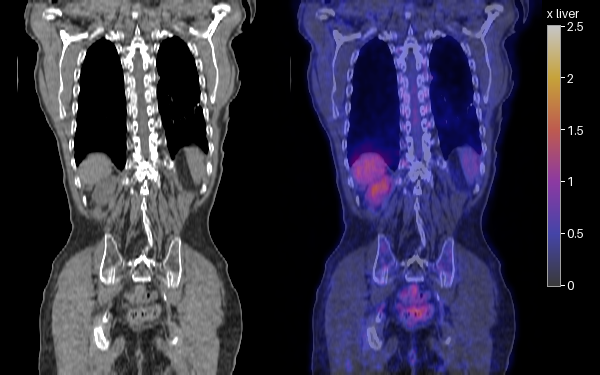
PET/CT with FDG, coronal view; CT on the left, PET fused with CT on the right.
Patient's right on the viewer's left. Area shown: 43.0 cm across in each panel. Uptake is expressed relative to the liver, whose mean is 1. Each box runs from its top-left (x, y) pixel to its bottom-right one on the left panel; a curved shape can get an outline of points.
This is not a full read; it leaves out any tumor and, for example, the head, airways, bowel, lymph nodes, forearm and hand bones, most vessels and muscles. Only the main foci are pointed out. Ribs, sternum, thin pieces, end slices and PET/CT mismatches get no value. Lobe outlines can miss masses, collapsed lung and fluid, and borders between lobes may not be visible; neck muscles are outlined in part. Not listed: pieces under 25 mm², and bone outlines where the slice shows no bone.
The plane lies in the back part of the trunk.
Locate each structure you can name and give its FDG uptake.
The right kidney is at (92, 178) to (116, 202), mean uptake 1.3 times the liver's. Liver (79, 153) to (111, 186): here 1.1 times the whole liver's mean. Left lower lobe, (157, 69) to (208, 155), mean uptake 0.3 times the liver's. The right lower lobe is at (74, 56) to (125, 168), mean uptake 0.3 times the liver's. Left upper lobe (157, 37) to (198, 86): mean uptake 0.2 times the liver's. The right upper lobe is at (82, 37) to (116, 71), mean uptake 0.2 times the liver's. Spleen (185, 147) to (203, 183): mean uptake 0.6 times the liver's. Left deep back muscles (148, 181) to (184, 258) and (140, 9) to (159, 40): mean uptake 0.3 times the liver's. Right deep back muscles, (107, 194) to (144, 255) and (115, 9) to (133, 43), mean uptake 0.3 times the liver's. The left gluteus maximus is at (170, 250) to (220, 374), mean uptake 0.2 times the liver's. Right gluteus maximus (52, 250) to (118, 374): mean uptake 0.3 times the liver's. Right gluteus medius: (93, 241) to (102, 258). Left ilium (163, 237) to (181, 286): mean uptake 0.6 times the liver's. Left ischium: (172, 337) to (177, 343). The right ilium is at (100, 234) to (121, 283), mean uptake 0.5 times the liver's. Right ischium (94, 325) to (108, 349): mean uptake 0.3 times the liver's. The right hip bone is at (102, 312) to (107, 321). The sacrum is at (112, 253) to (168, 286), mean uptake 0.4 times the liver's. Left scapula, outline (213, 6) (228, 6) (228, 11) (227, 15) (224, 15) (216, 25) (211, 37) (217, 69) (217, 86) (214, 102) (211, 102) (210, 97) (215, 90) (216, 80) (213, 53) (206, 36) (196, 36) (195, 33) (190, 33) (190, 31) (192, 28) (193, 31) (201, 31) (202, 34) (203, 31) (207, 30) (214, 18), mean uptake 0.3 times the liver's. The right scapula is at outline (60, 31) (66, 31) (67, 34) (72, 34) (73, 37) (76, 37) (77, 34) (86, 34) (86, 36) (81, 37) (81, 40) (73, 40) (72, 43) (69, 43) (61, 59) (62, 90) (59, 99) (64, 109) (64, 118) (60, 118) (59, 111) (59, 62) (63, 49) and (44, 9) to (61, 18), mean uptake 0.3 times the liver's. Vertebrae (parts of 15 levels), (133, 12) to (137, 18) and (135, 25) to (139, 33) and (117, 31) to (123, 40) and (151, 31) to (158, 40) and (130, 37) to (145, 46) and (123, 47) to (134, 58) and (140, 47) to (151, 58) and (128, 59) to (132, 71) and (143, 59) to (147, 68) and (144, 75) to (150, 90) and (129, 78) to (135, 90) and (130, 91) to (136, 105) and (144, 91) to (150, 102) and (132, 106) to (137, 118) and (147, 106) to (151, 115) and (148, 119) to (154, 130) and (133, 122) to (137, 133) and (149, 134) to (157, 158) and (133, 137) to (139, 152) and (132, 156) to (161, 180) and (122, 172) to (136, 183) and (155, 172) to (159, 183) and (140, 181) to (148, 193) and (130, 187) to (132, 193) and (141, 197) to (146, 211) and (143, 212) to (149, 227) and (146, 228) to (151, 243), mean uptake 0.5 times the liver's. The right ribs are at (92, 28) to (102, 36) and (106, 31) to (116, 40) and (117, 47) to (121, 52) and (78, 53) to (84, 65) and (121, 56) to (126, 68) and (74, 72) to (79, 80) and (124, 72) to (128, 83) and (73, 87) to (78, 96) and (125, 87) to (129, 96) and (73, 103) to (77, 115) and (127, 103) to (130, 115) and (71, 122) to (75, 133) and (127, 122) to (131, 130) and (69, 141) to (72, 149) and (71, 159) to (74, 168) and (125, 159) to (129, 168) and (75, 178) to (79, 186) and (83, 197) to (85, 205). The left ribs are at (159, 31) to (171, 36) and (188, 44) to (197, 55) and (153, 44) to (158, 49) and (148, 56) to (155, 65) and (196, 59) to (201, 71) and (149, 72) to (154, 80) and (199, 78) to (204, 86) and (151, 87) to (155, 96) and (201, 94) to (206, 102) and (153, 103) to (157, 111) and (203, 109) to (207, 118) and (155, 119) to (160, 127) and (207, 128) to (212, 136) and (157, 137) to (165, 143) and (209, 144) to (212, 152) and (165, 159) to (172, 168) and (207, 162) to (211, 174) and (202, 184) to (205, 193).